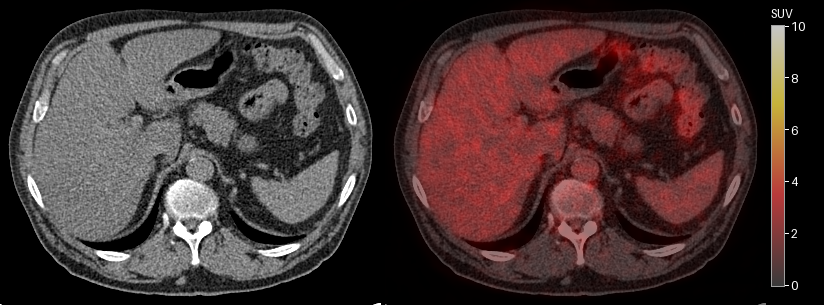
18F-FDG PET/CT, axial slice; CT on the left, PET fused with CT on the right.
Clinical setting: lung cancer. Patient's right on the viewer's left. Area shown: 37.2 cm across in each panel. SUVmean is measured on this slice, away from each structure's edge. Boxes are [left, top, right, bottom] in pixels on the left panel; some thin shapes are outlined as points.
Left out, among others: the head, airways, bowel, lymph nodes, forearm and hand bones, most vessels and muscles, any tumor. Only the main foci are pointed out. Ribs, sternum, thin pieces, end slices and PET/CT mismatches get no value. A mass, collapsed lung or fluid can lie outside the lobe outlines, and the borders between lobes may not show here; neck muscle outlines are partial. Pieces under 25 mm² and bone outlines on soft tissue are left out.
Lower chest and upper abdomen.
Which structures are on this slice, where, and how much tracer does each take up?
| Structure | Location | Uptake |
|---|---|---|
| liver | [33, 29, 220, 239] | SUVmean about 2.4 |
| left lower lobe | outline 234,217 257,233 290,239 286,242 257,241 242,232 | - |
| right lower lobe | outline 156,203 152,226 140,242 124,249 99,249 94,246 118,242 132,236 150,218 | - |
| pancreas | [190, 100, 236, 144] | SUVmean about 1.8 |
| spleen | [251, 151, 338, 222] | SUVmean about 1.9 |
| stomach | [164, 51, 236, 102] and [239, 136, 255, 150] | SUVmean about 0.4 |
| aorta | [185, 156, 213, 181] | SUVmean about 2.1 |
| inferior vena cava | [147, 143, 166, 156] | - |
| portal and splenic vein | [127, 116, 143, 129] | - |
| left deep back muscles | [201, 236, 263, 275] | SUVmean about 0.7 |
| right deep back muscles | [124, 239, 189, 275] | SUVmean about 0.6 |
| vertebrae (parts of two levels) | [167, 180, 204, 207] and [174, 220, 184, 229] and [199, 220, 210, 229] and outline 208,227 210,227 209,232 202,236 196,245 198,262 193,264 190,245 186,239 177,235 176,231 186,231 193,236 | - |
| right ribs | [34, 102, 46, 121] and [28, 174, 43, 205] and [164, 214, 168, 222] and [96, 251, 127, 259] | - |
| left ribs | [334, 70, 343, 78] and [347, 103, 355, 122] and [339, 174, 355, 204] and [259, 243, 300, 255] | - |